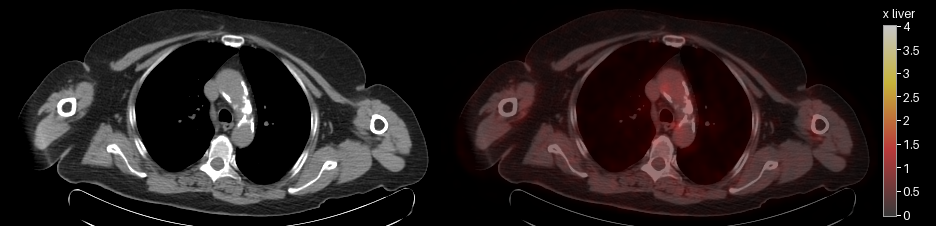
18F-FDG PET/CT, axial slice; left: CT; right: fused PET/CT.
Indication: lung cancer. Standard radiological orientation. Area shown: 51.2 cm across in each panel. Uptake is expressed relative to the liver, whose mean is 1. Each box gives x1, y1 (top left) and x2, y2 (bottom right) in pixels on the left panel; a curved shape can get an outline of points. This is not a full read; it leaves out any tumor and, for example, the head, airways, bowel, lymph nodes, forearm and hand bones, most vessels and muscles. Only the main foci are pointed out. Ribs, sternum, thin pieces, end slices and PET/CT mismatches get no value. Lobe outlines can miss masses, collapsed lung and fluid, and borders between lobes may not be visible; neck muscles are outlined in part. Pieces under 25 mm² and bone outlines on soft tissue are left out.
Chest.
On this slice:
- Left lower lobe: x1=236 y1=146 x2=290 y2=183; mean uptake 0.3 times the liver's
- Right lower lobe: x1=144 y1=138 x2=209 y2=169; mean uptake 0.3 times the liver's
- Left upper lobe: x1=240 y1=47 x2=309 y2=163; mean uptake 0.2 times the liver's
- Right upper lobe: x1=136 y1=42 x2=235 y2=140; mean uptake 0.2 times the liver's
- Aorta: x1=218 y1=70 x2=247 y2=113 and x1=232 y1=123 x2=253 y2=146; mean uptake 0.7 times the liver's
- Left deep back muscles: x1=217 y1=178 x2=240 y2=195; mean uptake 0.4 times the liver's
- Right deep back muscles: x1=183 y1=172 x2=209 y2=188; mean uptake 0.4 times the liver's
- Left humerus: x1=370 y1=114 x2=387 y2=133; mean uptake 0.3 times the liver's
- Right humerus: x1=58 y1=98 x2=76 y2=115; mean uptake 0.3 times the liver's
- Left scapula: outline 328,160 335,161 336,164 333,168 325,169 308,185 296,191 292,192 289,190 290,188 300,187 314,179
- Right scapula: x1=107 y1=144 x2=145 y2=176
- Sternum: x1=222 y1=35 x2=243 y2=46
- Vertebrae (parts of two levels): x1=213 y1=136 x2=231 y2=150 and x1=199 y1=145 x2=240 y2=181
- Right ribs: x1=140 y1=55 x2=165 y2=81 and x1=130 y1=108 x2=135 y2=125 and x1=135 y1=139 x2=146 y2=157
- Left ribs: x1=290 y1=69 x2=306 y2=92 and x1=311 y1=105 x2=317 y2=134 and x1=292 y1=145 x2=310 y2=175 and x1=231 y1=157 x2=234 y2=165